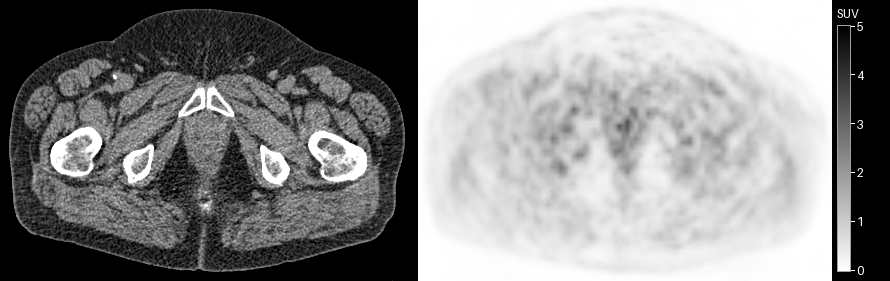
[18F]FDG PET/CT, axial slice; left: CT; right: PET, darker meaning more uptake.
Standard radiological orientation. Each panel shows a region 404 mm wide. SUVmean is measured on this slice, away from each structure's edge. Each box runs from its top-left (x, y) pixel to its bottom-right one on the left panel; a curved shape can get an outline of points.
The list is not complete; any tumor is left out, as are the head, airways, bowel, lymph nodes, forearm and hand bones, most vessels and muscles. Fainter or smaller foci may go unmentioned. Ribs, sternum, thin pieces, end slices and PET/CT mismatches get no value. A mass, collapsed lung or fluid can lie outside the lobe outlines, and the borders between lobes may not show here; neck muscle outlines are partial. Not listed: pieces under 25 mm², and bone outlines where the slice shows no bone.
The slice passes through the pelvis.
The left gluteus maximus is at (225, 183) to (375, 249), SUVmean 0.8. Right gluteus maximus, (42, 179) to (181, 245), SUVmean 0.8. Left iliopsoas (307, 102) to (329, 128): SUVmean 1.3. Right iliopsoas (80, 99) to (104, 126): SUVmean 1.0. Left ischium (260, 146) to (289, 185): SUVmean 1.4. Left pubic bone, (206, 86) to (233, 117), SUVmean 1.5. The right ischium is at (123, 144) to (153, 183), SUVmean 1.6. Right pubic bone (179, 89) to (204, 117): SUVmean 1.8. The coccyx or lowest sacrum is at (200, 201) to (210, 209). Left femur, (308, 130) to (367, 181), SUVmean 0.8. Right femur (50, 126) to (101, 176): SUVmean 0.9.